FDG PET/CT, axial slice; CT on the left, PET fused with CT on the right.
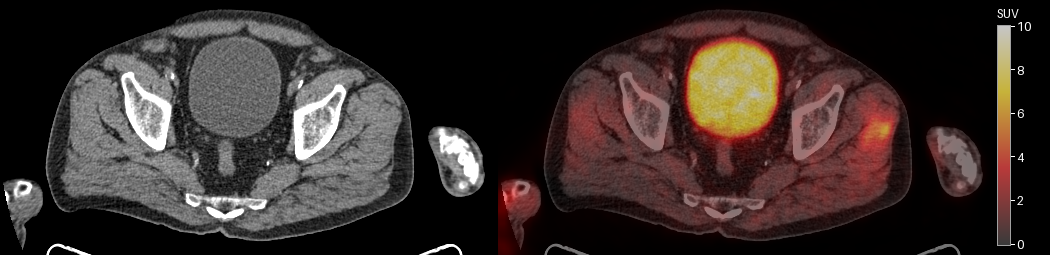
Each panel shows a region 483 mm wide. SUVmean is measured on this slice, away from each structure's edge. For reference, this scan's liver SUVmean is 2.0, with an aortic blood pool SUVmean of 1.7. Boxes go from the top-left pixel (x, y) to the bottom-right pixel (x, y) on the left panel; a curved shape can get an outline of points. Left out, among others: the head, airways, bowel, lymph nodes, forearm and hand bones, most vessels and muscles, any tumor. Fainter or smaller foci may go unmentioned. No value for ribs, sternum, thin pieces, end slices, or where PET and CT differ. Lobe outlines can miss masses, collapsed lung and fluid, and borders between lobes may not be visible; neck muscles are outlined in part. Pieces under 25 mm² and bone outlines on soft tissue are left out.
Pelvis.
| Structure | Location | Uptake |
|---|---|---|
| urinary bladder | (189, 38) to (280, 136) | peak over SUV 10, where the scale ends |
| left external iliac or femoral artery | (295, 74) to (303, 87) | - |
| right external iliac artery | (164, 67) to (173, 78) | - |
| left external iliac or femoral vein | (288, 82) to (297, 95) | - |
| right external iliac vein | (172, 76) to (179, 86) | - |
| left gluteus maximus | (263, 178) to (384, 224) | SUVmean about 1.3 |
| right gluteus maximus | (66, 153) to (185, 217) | SUVmean about 0.8 |
| left gluteus medius | (311, 101) to (396, 178) | SUVmean about 1.9 away from the focus |
| right gluteus medius | (71, 87) to (119, 160) | SUVmean about 1.6 |
| left gluteus minimus | outline (357, 93) (367, 98) (359, 127) (333, 152) (321, 155) (345, 121) (349, 99) | SUVmean about 1.3 |
| right gluteus minimus | outline (101, 79) (106, 79) (113, 87) (120, 115) (136, 133) (139, 143) (124, 140) (101, 117) (98, 107) (98, 82) | SUVmean about 1.4 |
| left iliopsoas | (298, 70) to (355, 101) | SUVmean about 1.1 |
| right iliopsoas | (115, 57) to (170, 98) | SUVmean about 0.8 |
| left ilium | (294, 85) to (345, 158) | SUVmean about 1.1 |
| right ilium | (121, 73) to (171, 149) | SUVmean about 1.0 |
| sacrum | (186, 193) to (265, 218) | SUVmean about 0.9 |
Focal uptake in the left gluteus medius, at (366, 119) to (392, 143): peak SUV 6.4 in this picture.